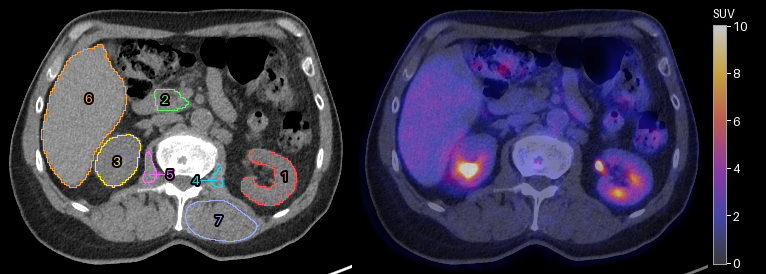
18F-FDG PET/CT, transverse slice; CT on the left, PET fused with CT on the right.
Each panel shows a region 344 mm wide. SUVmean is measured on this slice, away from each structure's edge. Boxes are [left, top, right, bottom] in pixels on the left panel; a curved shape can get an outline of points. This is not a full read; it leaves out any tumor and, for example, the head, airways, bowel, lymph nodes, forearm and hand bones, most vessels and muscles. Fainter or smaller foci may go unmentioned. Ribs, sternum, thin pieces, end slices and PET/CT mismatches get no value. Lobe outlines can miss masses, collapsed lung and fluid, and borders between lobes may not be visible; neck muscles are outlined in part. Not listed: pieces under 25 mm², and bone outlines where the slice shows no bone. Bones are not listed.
The slice passes through the abdomen.
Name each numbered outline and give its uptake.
1: left kidney, SUVmean 3.9
2: pancreas, SUVmean 1.5
3: right kidney, SUVmean 6.1
4: left psoas
5: right psoas
6: liver, SUVmean 2.4
7: left deep back muscles, SUVmean 0.7
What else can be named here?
Gallbladder: [106, 43, 116, 56]
Aorta: [191, 108, 213, 130]; SUVmean 2.2
Inferior vena cava: [152, 112, 177, 124]
Right deep back muscles: [95, 197, 174, 238]; SUVmean 0.7
On PET there is increased uptake at [238, 159, 250, 175] and [251, 167, 287, 201], in or next to the left kidney (highest among them: peak above SUV 10, the top of the scale). On PET there is increased uptake at [93, 148, 129, 184], in or next to the right kidney (peak above SUV 10, the top of the scale).